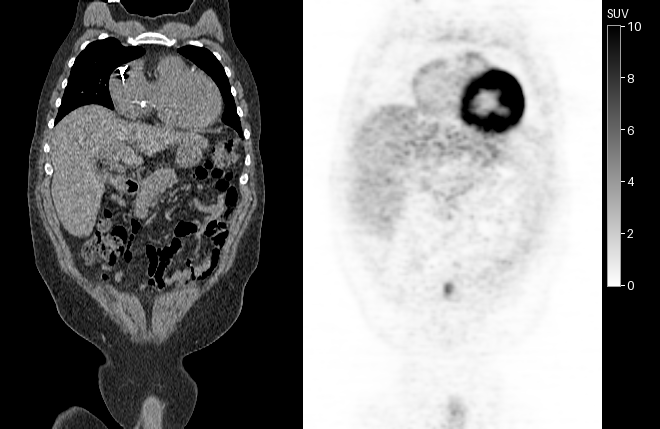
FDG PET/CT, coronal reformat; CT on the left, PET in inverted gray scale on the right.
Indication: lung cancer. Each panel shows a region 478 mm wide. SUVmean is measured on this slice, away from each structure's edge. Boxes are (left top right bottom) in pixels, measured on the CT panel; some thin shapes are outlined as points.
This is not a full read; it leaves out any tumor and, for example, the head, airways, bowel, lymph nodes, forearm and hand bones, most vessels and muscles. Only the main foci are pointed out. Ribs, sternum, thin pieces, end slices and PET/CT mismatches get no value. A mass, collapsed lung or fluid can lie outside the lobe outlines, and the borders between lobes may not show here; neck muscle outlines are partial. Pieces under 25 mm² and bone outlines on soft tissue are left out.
The plane lies in the front part of the trunk.
Gallbladder: (99 172 108 181). The liver is at outline 89,105 103,107 118,120 128,124 142,124 143,126 158,127 159,129 180,131 181,133 193,133 194,135 200,135 205,139 206,143 203,145 198,140 176,141 155,153 146,154 142,151 143,162 137,166 130,166 127,162 123,162 121,158 112,158 109,154 101,154 94,164 96,173 103,182 104,190 100,197 90,233 77,237 63,228 54,207 51,196 51,180 54,169 51,162 51,146 49,142 56,124 62,118 76,109 88,107, mean SUV 2.6. Middle lobe of the right lung, (55 67 114 121), mean SUV 0.6. Upper lobe of the left lung outline 187,45 206,49 219,62 233,97 241,134 233,126 226,125 222,121 225,103 217,84 205,70 177,51 177,49: mean SUV 0.6. Upper lobe of the right lung, (70 37 143 72), mean SUV 0.5. The pancreas is at (133 167 177 218), mean SUV 2.0. Stomach with its contents (175 141 202 168): mean SUV 3.2. Heart muscle (157 71 221 128): above the display maximum of SUV 10. Right atrium (110 64 147 119): mean SUV 2.3. Left ventricle, (171 79 214 121), mean SUV 9.4. Right ventricle (144 58 185 110): mean SUV 2.9. The portal or splenic vein is at (110 157 127 171). Sternum at (134 32 170 44). Right ribs at (98 34 106 38) and (81 41 88 50) and (68 58 74 66) and (62 79 66 87) and (56 99 59 106) and (48 120 53 128) and (44 144 47 151) and (45 163 51 173). Left ribs: (191 41 202 46) and (214 52 219 59) and (225 67 229 76) and (231 88 235 95) and (236 107 241 115) and (244 129 249 138) and (246 155 249 164) and (240 174 247 183).
Further areas of uptake in the abdomen or pelvis: (142 285 148 293); SUV up to 6.0 here.